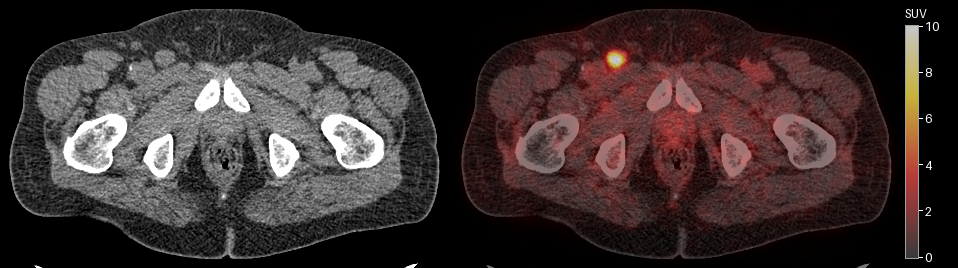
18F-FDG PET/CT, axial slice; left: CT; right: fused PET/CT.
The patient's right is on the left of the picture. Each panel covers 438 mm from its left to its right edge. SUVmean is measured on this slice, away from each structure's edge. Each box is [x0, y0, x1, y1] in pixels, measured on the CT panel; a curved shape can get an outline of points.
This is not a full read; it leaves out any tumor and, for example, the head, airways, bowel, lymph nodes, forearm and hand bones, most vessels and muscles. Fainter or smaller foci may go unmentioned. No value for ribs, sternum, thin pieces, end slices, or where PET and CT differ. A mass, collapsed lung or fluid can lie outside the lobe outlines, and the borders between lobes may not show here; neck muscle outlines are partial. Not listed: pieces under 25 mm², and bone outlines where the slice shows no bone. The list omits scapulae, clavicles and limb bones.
Pelvic level.
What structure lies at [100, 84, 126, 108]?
Right iliopsoas muscle, mean SUV 1.0.
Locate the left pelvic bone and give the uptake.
At [268, 134, 298, 176] and [224, 77, 249, 113]; mean SUV 1.4.
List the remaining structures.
Right pelvic bone: [144, 134, 172, 176] and [195, 79, 218, 112]; mean SUV 1.5
Right gluteus maximus: [61, 174, 197, 225]; mean SUV 0.8
Left gluteus maximus: [244, 169, 394, 224]; mean SUV 0.8
Left iliopsoas muscle: [321, 88, 346, 110]; mean SUV 1.2
Right iliac or femoral vein: [143, 64, 148, 70]
There is also increased uptake at [154, 51, 173, 69] (peak above the display maximum of SUV 10).